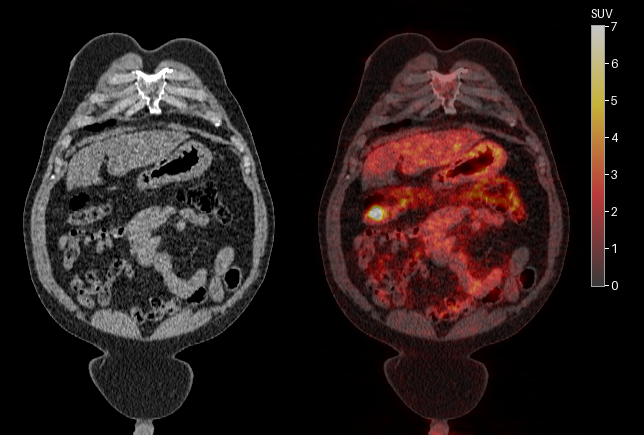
18F-FDG PET/CT, coronal slice; left: CT; right: fused PET/CT.
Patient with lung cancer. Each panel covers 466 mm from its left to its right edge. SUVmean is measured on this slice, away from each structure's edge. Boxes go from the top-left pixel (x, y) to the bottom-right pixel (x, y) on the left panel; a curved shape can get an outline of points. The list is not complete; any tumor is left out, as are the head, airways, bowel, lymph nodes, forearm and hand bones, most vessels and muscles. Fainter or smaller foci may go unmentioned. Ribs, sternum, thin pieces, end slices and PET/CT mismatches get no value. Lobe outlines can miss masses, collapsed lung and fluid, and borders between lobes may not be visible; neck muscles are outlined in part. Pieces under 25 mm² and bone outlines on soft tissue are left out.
The plane lies in the front part of the trunk.
Liver, (66, 129) to (189, 188), SUVmean 2.2. The right middle lobe is at (86, 126) to (100, 128). The stomach is at (135, 141) to (211, 190), SUVmean 2.3; within 1 cm of its outline or inside it: peak SUV 4.4 in this picture. Sternum at (136, 69) to (164, 111).
There is increased uptake outside the named organs at (71, 204) to (89, 220), (189, 197) to (191, 200) and (220, 201) to (222, 203) (highest among them: peak above SUV 7, the top of the scale).